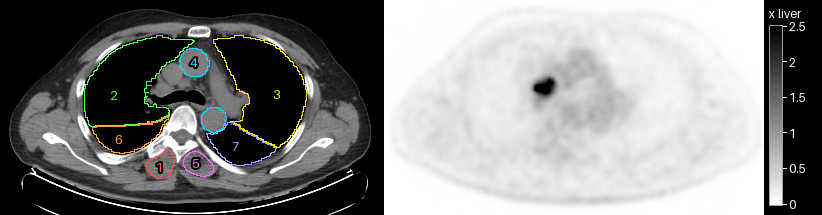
PET/CT with FDG, axial view; left: CT; right: PET, darker meaning more uptake.
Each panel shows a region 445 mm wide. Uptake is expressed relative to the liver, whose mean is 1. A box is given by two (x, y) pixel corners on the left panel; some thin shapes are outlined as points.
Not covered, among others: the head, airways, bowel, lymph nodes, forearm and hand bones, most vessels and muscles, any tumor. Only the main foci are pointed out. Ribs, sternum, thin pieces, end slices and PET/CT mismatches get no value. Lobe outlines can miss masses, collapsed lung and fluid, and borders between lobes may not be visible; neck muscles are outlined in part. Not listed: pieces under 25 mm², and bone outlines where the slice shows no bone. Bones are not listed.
Thoracic level.
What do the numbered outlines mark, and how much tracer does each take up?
1: right paraspinal muscles, about 0.3 x liver
2: upper lobe of the right lung, about 0.2 x liver
3: upper lobe of the left lung, about 0.2 x liver
4: aorta, about 0.7 x liver
5: left paraspinal muscles, about 0.3 x liver
6: lower lobe of the right lung, about 0.3 x liver
7: lower lobe of the left lung, about 0.2 x liver
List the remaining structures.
Pulmonary artery: (211, 75)-(237, 115)
There is a focus of increased uptake in the chest, right of the midline, next to the upper lobe of the right lung (peak above the display maximum of 2.5 x liver), at (149, 77)-(171, 97).